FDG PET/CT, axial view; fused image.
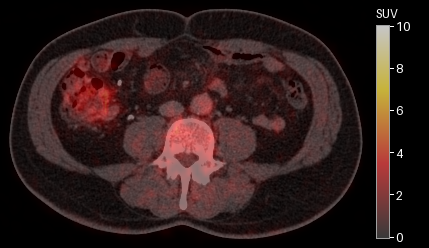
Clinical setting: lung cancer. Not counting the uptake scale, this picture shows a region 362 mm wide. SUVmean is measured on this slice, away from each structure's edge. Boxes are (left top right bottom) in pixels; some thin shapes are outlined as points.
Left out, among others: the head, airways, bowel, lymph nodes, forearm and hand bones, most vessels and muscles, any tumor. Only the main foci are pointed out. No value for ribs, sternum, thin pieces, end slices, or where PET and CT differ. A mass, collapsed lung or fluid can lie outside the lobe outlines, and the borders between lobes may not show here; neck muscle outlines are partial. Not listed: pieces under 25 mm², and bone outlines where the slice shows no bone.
Abdomen.
| Structure | Location | Uptake |
|---|---|---|
| aorta | (190 93 212 114) | mean SUV 2.0 |
| IVC | (159 101 183 115) | mean SUV 1.1 |
| left paraspinal muscles | (190 170 250 217) | mean SUV 1.0 |
| right paraspinal muscles | (122 170 178 214) | mean SUV 0.9 |
| left psoas muscle | (216 118 253 158) | mean SUV 1.0 |
| right psoas muscle | (125 116 164 157) | mean SUV 0.9 |
| vertebrae (parts of two levels) | outline 181,119 196,119 209,127 213,138 212,158 223,162 220,168 207,175 209,180 206,183 198,169 190,170 186,208 181,208 181,173 173,169 168,174 166,166 153,163 164,152 171,125 and (193 170 200 181) | mean SUV 2.8 |